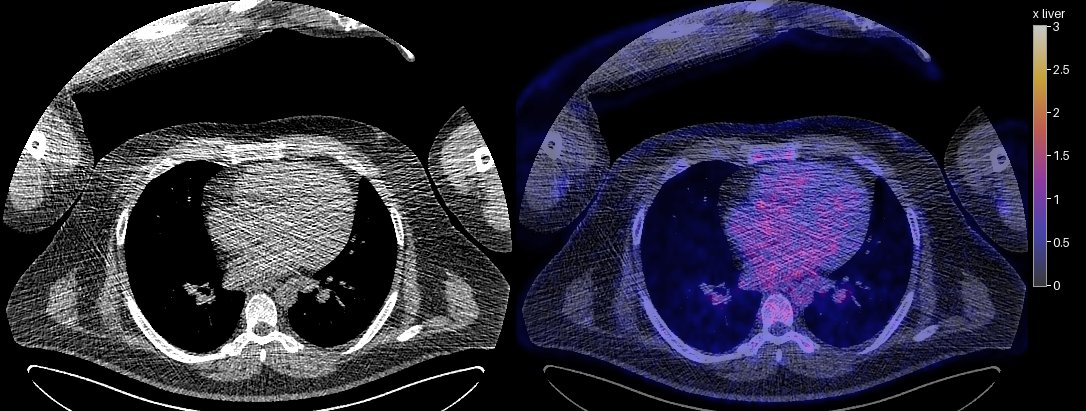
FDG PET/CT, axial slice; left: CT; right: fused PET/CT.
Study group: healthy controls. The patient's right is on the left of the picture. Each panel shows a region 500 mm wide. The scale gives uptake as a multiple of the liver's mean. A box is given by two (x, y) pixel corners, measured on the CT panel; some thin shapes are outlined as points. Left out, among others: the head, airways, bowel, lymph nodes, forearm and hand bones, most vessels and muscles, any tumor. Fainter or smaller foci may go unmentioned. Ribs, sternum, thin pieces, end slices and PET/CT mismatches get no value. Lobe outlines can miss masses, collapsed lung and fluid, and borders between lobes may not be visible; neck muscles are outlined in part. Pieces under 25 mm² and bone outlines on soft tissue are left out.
The slice passes through the chest.
Anatomy and uptake:
- Left lower lobe: (288, 271)-(392, 345); mean uptake 0.4 times the liver's
- Right lower lobe: (132, 267)-(243, 352); mean uptake 0.4 times the liver's
- Right middle lobe: (126, 162)-(220, 284); mean uptake 0.2 times the liver's
- Left upper lobe: (316, 179)-(395, 276); mean uptake 0.2 times the liver's
- Myocardium: outline (321, 171) (336, 172) (350, 186) (354, 200) (353, 225) (347, 242) (336, 256) (316, 267) (308, 267) (301, 258) (325, 251) (343, 227) (346, 204) (340, 186) (331, 179) (318, 180) (303, 192) (290, 213) (271, 222) (268, 220) (298, 181); mean uptake 0.6 times the liver's
- Left atrium: (231, 238)-(300, 283); mean uptake 0.9 times the liver's
- Right atrium: (208, 203)-(257, 253); mean uptake 0.8 times the liver's
- Left ventricle: (266, 180)-(345, 257); mean uptake 0.8 times the liver's
- Right ventricle: (234, 163)-(322, 223); mean uptake 0.8 times the liver's
- Aorta: (275, 285)-(297, 307); mean uptake 0.8 times the liver's
- Left deep back muscles: (268, 345)-(308, 370); mean uptake 0.2 times the liver's
- Right deep back muscles: (221, 345)-(257, 373); mean uptake 0.3 times the liver's
- Left humerus: (473, 146)-(493, 172); mean uptake 0.3 times the liver's
- Right humerus: (26, 131)-(46, 159); mean uptake 0.3 times the liver's
- Left scapula: (398, 326)-(418, 340)
- Sternum: (232, 143)-(278, 161)
- Vertebrae (parts of two levels): outline (255, 295) (265, 295) (273, 301) (276, 322) (258, 320) (251, 326) (251, 333) (265, 337) (271, 332) (280, 332) (296, 341) (296, 351) (289, 351) (279, 339) (265, 344) (248, 340) (239, 353) (231, 354) (232, 343) (248, 331) (246, 308) and (260, 351)-(265, 359); mean uptake 0.9 times the liver's
- Right ribs: (117, 209)-(126, 242) and outline (127, 297) (134, 301) (143, 319) (166, 344) (184, 355) (208, 357) (230, 343) (227, 353) (194, 362) (169, 356) (135, 322)
- Left ribs: (351, 160)-(364, 171) and (391, 208)-(402, 243) and outline (395, 291) (396, 299) (393, 307) (376, 333) (360, 347) (345, 353) (365, 337) (385, 307) (386, 301)